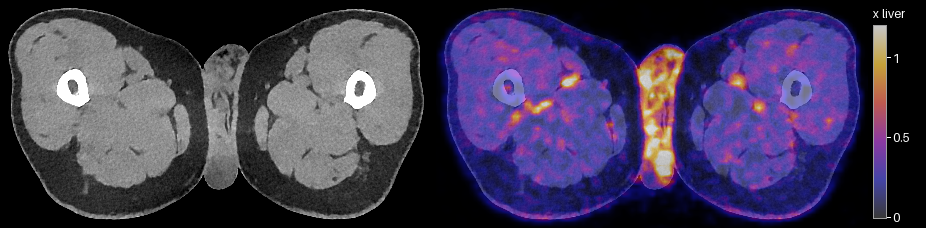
18F-FDG PET/CT, axial view; left: CT; right: fused PET/CT.
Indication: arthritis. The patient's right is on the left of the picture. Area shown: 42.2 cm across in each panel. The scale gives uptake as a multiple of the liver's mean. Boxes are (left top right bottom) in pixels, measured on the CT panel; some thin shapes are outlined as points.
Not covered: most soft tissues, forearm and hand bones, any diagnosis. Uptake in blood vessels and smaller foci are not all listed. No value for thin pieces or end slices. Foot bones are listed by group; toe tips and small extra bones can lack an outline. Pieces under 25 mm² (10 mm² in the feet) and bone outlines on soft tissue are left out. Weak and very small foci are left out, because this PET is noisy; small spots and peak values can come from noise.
The slice passes through the thighs.
| Structure | Location | Uptake |
|---|---|---|
| left femur | (346 69 377 108) | about 0.2 x liver |
| right femur | (57 67 88 106) | about 0.2 x liver |
An area of increased uptake lies between the thighs, covering (201 49 246 182); peak above the display maximum of 1.2 x liver. There is a focus of increased uptake in the right thigh (peak above the display maximum of 1.2 x liver), at (125 74 142 86). A focus of increased uptake lies in the right thigh, at (90 101 115 112); peak above the display maximum of 1.2 x liver. A blood vessel, other physiologic uptake, inflammation or a lesion can look like this.